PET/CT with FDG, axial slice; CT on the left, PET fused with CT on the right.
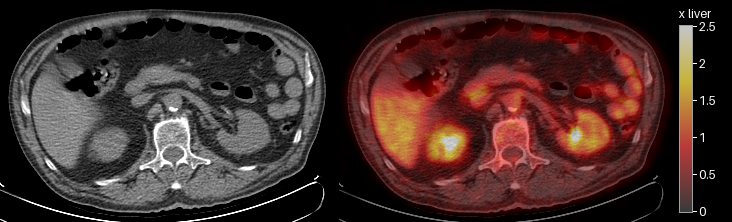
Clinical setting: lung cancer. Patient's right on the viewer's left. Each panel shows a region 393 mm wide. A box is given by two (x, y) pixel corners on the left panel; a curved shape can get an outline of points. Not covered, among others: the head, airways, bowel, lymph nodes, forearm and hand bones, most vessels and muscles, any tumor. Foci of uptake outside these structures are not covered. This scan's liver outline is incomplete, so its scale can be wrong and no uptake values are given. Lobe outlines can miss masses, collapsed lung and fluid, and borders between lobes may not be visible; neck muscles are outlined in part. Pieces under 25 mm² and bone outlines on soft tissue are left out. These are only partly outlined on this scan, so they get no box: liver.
Abdomen.
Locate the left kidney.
At (217, 109)-(270, 153).
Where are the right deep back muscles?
At (109, 173)-(168, 201).
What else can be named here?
Inferior vena cava: (131, 93)-(150, 105)
Right ribs: (22, 102)-(29, 115) and (46, 159)-(55, 169) and (96, 180)-(118, 184)
Pancreas: (139, 65)-(171, 83)
Vertebrae (parts of two levels): (140, 118)-(209, 172) and (172, 183)-(179, 188)
Left ribs: (294, 131)-(300, 143) and (239, 166)-(254, 170)
Aorta: (163, 92)-(181, 109)
Left deep back muscles: (183, 165)-(243, 196)